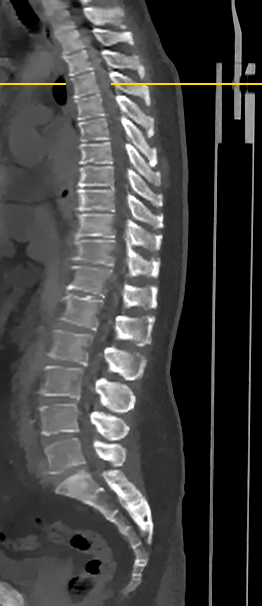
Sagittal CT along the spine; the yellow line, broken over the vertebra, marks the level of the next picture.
The line runs through the body of T4.
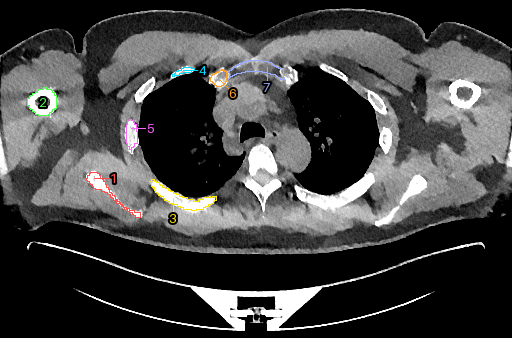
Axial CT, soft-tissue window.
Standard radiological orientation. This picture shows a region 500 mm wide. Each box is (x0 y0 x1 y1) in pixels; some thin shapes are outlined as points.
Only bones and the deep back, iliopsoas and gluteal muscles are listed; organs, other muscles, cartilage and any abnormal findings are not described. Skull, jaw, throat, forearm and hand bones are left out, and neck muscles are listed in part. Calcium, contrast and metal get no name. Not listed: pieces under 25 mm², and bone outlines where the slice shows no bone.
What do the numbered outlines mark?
1: right scapula
2: right humerus
3: right 5th rib
4: right 2nd rib
5: right 4th rib
6: right 1st rib
7: sternum
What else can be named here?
T4 vertebra: (247 146 277 174) and outline 249,181 262,189 280,182 280,186 266,198 264,211 262,211 259,199 245,186 245,182
Left 1st rib: (285 67 296 83)
Left 2nd rib: (320 64 345 79)
Left 3rd rib: (368 90 384 112)
Left 4th rib: (380 127 391 152)
Left 5th rib: outline 369,173 373,173 370,186 339,206 318,206 301,199 295,189 296,186 321,196 337,196
Right 3rd rib: (137 77 156 99)
Left humerus: (450 78 481 108)
Left scapula: outline 418,175 426,179 426,188 418,194 411,195 387,223 378,224 379,219 384,218 401,203 402,196 407,192 414,176
Left deep back muscles: (269 194 303 223)
Right deep back muscles: (224 193 259 221)